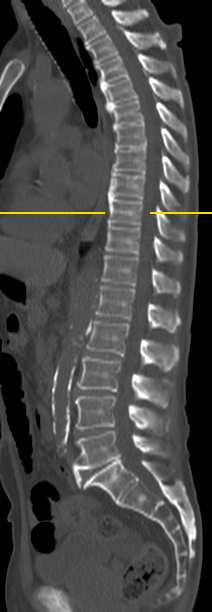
Sagittal CT along the spine; the yellow line, broken over the vertebra, marks the level of the next picture.
Level: T10.
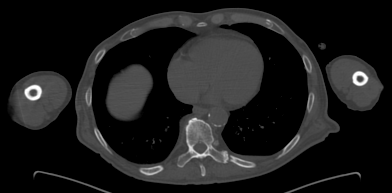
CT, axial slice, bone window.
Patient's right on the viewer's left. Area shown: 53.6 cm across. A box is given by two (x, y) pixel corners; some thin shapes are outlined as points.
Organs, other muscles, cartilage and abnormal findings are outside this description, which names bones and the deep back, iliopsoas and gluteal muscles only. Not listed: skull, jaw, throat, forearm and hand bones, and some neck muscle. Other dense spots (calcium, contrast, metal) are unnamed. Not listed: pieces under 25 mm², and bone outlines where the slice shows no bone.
| Structure | Location |
|---|---|
| part of T9 | (201, 165)-(205, 175) |
| T10 vertebra | (178, 118)-(226, 166) |
| left 6th rib | (268, 19)-(283, 33) |
| left 7th rib | (303, 54)-(310, 71) |
| left 8th rib | (307, 92)-(314, 111) |
| left 9th rib | (279, 133)-(300, 157) |
| left 10th rib | outline (222, 150) (226, 151) (234, 158) (252, 162) (256, 165) (247, 168) (246, 166) (242, 166) (232, 160) (227, 160) (221, 152) and (214, 141)-(217, 145) |
| right 6th rib | (121, 28)-(135, 39) |
| right 7th rib | (95, 49)-(104, 62) |
| right 8th rib | (86, 86)-(90, 105) |
| right 9th rib | (94, 127)-(111, 152) |
| right 10th rib | (138, 166)-(163, 174) |
| sternum | (198, 22)-(205, 25) |
| left humerus | (352, 71)-(368, 86) |
| right humerus | (24, 84)-(42, 100) |
| left deep back muscles | (206, 161)-(238, 175) |
| right deep back muscles | (167, 162)-(199, 176) |